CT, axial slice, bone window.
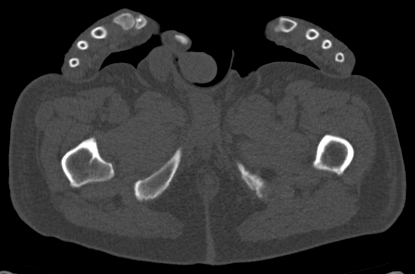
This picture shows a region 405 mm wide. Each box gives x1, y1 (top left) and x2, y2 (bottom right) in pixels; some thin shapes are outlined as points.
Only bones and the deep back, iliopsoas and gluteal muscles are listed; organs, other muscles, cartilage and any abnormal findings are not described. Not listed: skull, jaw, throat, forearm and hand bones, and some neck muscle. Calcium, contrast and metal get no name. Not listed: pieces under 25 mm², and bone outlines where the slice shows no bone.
The slice passes through the pelvis.
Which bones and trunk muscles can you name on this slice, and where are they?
Labeled structures:
Left inferior pubic (ischiopubic) ramus and ischium: x1=236 y1=162 x2=266 y2=196
Right inferior pubic (ischiopubic) ramus and ischium: x1=135 y1=148 x2=181 y2=201
Left femur: x1=312 y1=134 x2=353 y2=175
Right femur: x1=61 y1=138 x2=113 y2=187
Left gluteus maximus: x1=241 y1=183 x2=354 y2=241
Right gluteus maximus: x1=58 y1=196 x2=180 y2=236